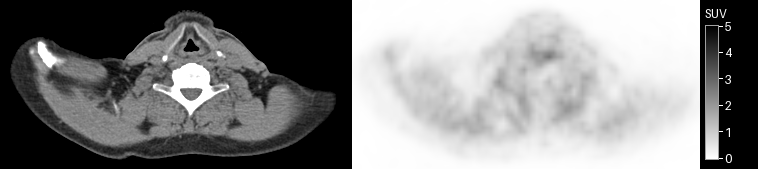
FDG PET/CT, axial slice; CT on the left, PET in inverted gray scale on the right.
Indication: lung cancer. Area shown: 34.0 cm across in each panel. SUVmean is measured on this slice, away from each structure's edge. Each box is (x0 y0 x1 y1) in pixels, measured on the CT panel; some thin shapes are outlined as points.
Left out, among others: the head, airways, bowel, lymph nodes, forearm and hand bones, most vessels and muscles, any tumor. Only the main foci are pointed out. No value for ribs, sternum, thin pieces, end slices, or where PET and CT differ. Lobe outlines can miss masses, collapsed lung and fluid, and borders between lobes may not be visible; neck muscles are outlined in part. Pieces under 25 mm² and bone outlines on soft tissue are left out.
Level of the lower cervical spine.
Outlined structures:
Left paraspinal muscles (part): (196 102 229 130); mean SUV 1.4
Right paraspinal muscles (part): (151 100 181 129); mean SUV 1.3
Right clavicle: (38 43 63 66)
Cervical vertebrae (parts of two levels): (176 63 207 73) and outline 173,71 188,80 201,79 207,74 210,87 224,83 227,89 214,93 190,113 178,99 153,87 154,83 172,87